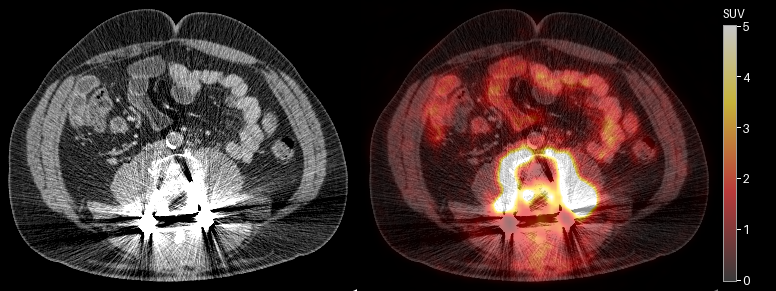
PET/CT with FDG, axial view; CT on the left, PET fused with CT on the right.
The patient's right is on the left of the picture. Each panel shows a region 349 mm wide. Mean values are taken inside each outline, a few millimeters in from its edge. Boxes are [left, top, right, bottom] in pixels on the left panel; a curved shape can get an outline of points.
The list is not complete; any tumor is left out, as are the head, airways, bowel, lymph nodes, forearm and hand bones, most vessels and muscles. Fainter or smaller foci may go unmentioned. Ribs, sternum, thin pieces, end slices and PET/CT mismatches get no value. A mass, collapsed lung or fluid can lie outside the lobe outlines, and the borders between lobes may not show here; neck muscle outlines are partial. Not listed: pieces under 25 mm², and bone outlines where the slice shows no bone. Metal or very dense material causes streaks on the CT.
Abdomen.
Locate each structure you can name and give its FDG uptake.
The aorta is at [166, 132, 182, 147]. Left deep back muscles [188, 218, 245, 261]: SUVmean about 1.2. Right deep back muscles [109, 227, 173, 266]: SUVmean about 1.1. Left psoas, [208, 150, 241, 191], SUVmean about 1.1. The right psoas is at [114, 156, 140, 201], SUVmean about 0.8. Vertebrae (parts of two levels), [120, 150, 207, 215] and [211, 195, 224, 207] and [158, 205, 170, 215] and [182, 205, 194, 212] and [174, 225, 184, 243], SUVmean about 1.2 outside the foci.
An area of increased uptake lies in the abdomen, left of the midline, next to the spine and the left psoas, covering [183, 149, 235, 216]; peak over SUV 5, where the scale ends. Increased uptake at the edge of the spine covers [133, 148, 173, 211] (peak over SUV 5, where the scale ends). A focus of increased uptake lies at the edge of the spine, at [180, 188, 192, 201]; peak over SUV 5, where the scale ends. At the edge of a vertebra, degenerative change or muscle can take up FDG; infection, inflammation or a tumor can look the same.